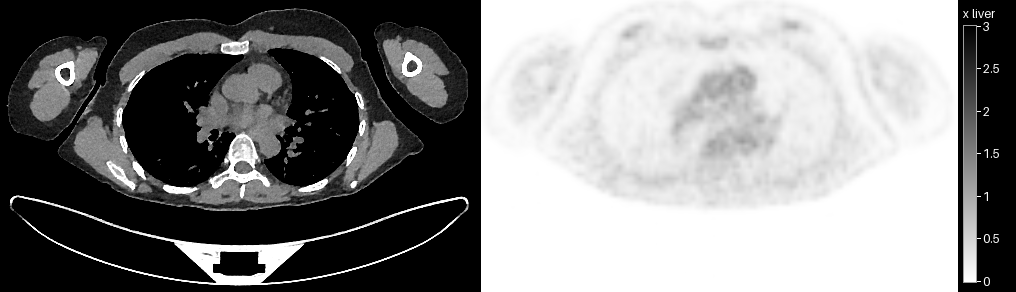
PET/CT with FDG, axial slice; left: CT; right: PET, darker meaning more uptake.
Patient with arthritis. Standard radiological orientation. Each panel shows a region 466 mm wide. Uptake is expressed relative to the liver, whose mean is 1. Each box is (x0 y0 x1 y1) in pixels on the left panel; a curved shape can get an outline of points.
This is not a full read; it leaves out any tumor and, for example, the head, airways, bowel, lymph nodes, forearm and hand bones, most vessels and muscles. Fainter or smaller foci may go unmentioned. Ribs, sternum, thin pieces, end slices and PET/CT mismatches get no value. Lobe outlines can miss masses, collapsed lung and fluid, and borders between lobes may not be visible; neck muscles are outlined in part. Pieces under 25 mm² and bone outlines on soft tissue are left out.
The slice passes through the chest.
Left lower lobe (265 139 349 185): mean uptake 0.3 times the liver's. The right lower lobe is at (133 133 234 186), mean uptake 0.3 times the liver's. The right middle lobe is at (142 108 198 141). Left upper lobe (270 48 358 150): mean uptake 0.2 times the liver's. Right upper lobe, (123 54 241 153), mean uptake 0.2 times the liver's. Left atrium, (227 106 265 127), mean uptake 0.5 times the liver's. Aorta, (222 74 258 101) and (259 136 280 156), mean uptake 0.9 times the liver's. The junction of the right ventricular outflow tract and the main pulmonary artery is at (249 63 280 90), mean uptake 0.9 times the liver's. The left deep back muscles are at (247 182 283 198), mean uptake 0.4 times the liver's. Right deep back muscles (204 180 239 198): mean uptake 0.4 times the liver's. Left humerus (402 51 423 76): mean uptake 0.3 times the liver's. Right humerus (55 61 74 84): mean uptake 0.2 times the liver's. The right scapula is at (107 162 134 189). Sternum at (221 41 248 54). The vertebrae (parts of two levels) are at outline 240,134 250,138 257,156 253,165 240,159 234,163 233,170 238,174 257,171 265,177 268,185 257,178 245,182 227,178 214,187 214,177 231,165 229,148 and (240 185 243 196), mean uptake 0.8 times the liver's. Right ribs: (129 71 143 90) and (117 108 122 125) and (120 135 126 151) and (132 162 143 178) and (163 185 195 193). Left ribs at (320 57 339 71) and (355 92 362 108) and (360 120 365 134) and (348 146 356 164) and (300 179 327 191).